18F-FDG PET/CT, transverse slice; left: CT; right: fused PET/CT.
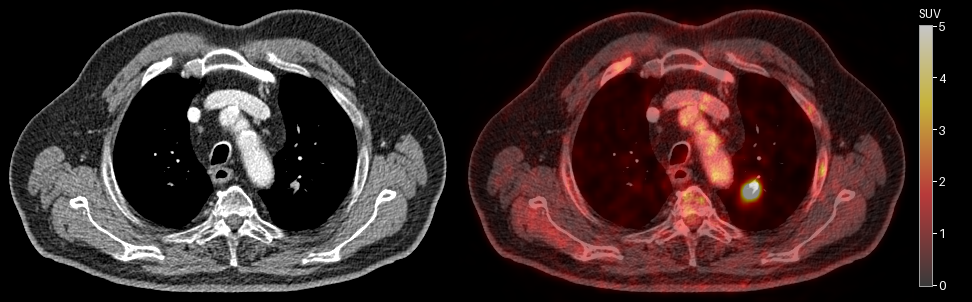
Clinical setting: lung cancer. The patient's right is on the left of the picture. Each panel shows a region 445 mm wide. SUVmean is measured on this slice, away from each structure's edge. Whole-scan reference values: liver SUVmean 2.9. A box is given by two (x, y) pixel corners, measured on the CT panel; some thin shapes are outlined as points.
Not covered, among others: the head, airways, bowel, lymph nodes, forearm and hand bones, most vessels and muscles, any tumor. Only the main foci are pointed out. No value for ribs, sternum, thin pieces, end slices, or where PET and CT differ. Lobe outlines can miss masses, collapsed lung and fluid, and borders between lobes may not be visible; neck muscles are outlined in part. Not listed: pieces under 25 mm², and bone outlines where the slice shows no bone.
Chest.
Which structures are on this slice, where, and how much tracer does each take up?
Anatomy and uptake:
Left lower lobe: (269, 203)-(336, 230); SUVmean 0.6, well below the liver
Left upper lobe: (260, 75)-(356, 207); SUVmean 0.5, well below the liver
Right upper lobe: (113, 75)-(211, 227); SUVmean 0.6, well below the liver
Aorta: (238, 134)-(271, 184); SUVmean 2.2, below the liver
Left deep back muscles: (240, 238)-(269, 264); SUVmean 0.8
Right deep back muscles: (194, 238)-(226, 262); SUVmean 0.7
Left scapula: outline (386, 189) (395, 195) (377, 206) (374, 218) (340, 248) (338, 259) (303, 261) (310, 253) (331, 251) (361, 228) (371, 218) (377, 197); SUVmean 1.1
Right scapula: outline (80, 196) (86, 199) (91, 218) (101, 228) (135, 246) (156, 246) (162, 258) (154, 256) (140, 256) (126, 260) (119, 258) (118, 256) (125, 250) (123, 245) (100, 230) (90, 220) (83, 207) (71, 205) (70, 200); SUVmean 1.2
Sternum: (201, 49)-(260, 78)
Vertebrae (parts of two levels): (215, 186)-(252, 216) and (198, 220)-(229, 242) and (239, 220)-(270, 242) and (228, 242)-(237, 265); SUVmean 2.0
Right ribs: (141, 58)-(169, 85) and outline (106, 151) (114, 180) (123, 198) (123, 205) (137, 222) (132, 221) (118, 207) (107, 187) (104, 179) and (167, 216)-(212, 241)
Left ribs: (270, 55)-(310, 76) and (332, 89)-(357, 119) and outline (363, 149) (366, 151) (365, 179) (356, 201) (347, 208) (354, 196) (358, 158) and (254, 213)-(280, 237)
Focal uptake in the left lung field, in or next to the left upper lobe, at (283, 181)-(300, 199): peak above SUV 5, the top of the scale.